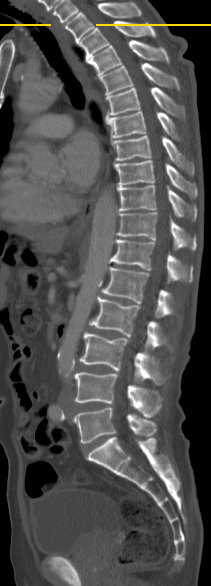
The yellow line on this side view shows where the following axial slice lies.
The line crosses the T2 vertebral body.
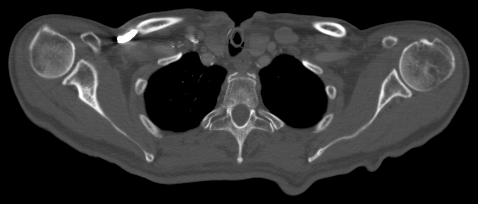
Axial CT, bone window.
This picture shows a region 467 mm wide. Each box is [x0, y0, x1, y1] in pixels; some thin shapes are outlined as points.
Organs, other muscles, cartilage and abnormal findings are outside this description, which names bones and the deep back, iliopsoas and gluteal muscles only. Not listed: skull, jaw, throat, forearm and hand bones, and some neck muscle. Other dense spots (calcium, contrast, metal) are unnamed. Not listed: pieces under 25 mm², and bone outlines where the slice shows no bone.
Labeled structures:
- T2 vertebra: [223, 77, 257, 106]
- Part of T3: outline 228,107 233,107 231,119 237,126 248,120 249,109 253,109 258,118 268,121 273,127 273,131 250,130 242,144 240,162 234,135 227,129 209,128 212,121 225,116
- Left 1st rib: [301, 60, 322, 73]
- Left 2nd rib: [326, 86, 336, 97]
- Left 3rd rib: [258, 109, 285, 128] and [317, 114, 333, 131]
- Right 1st rib: [157, 52, 180, 63]
- Right 2nd rib: [135, 78, 145, 93]
- Right 3rd rib: [201, 105, 223, 127] and [138, 114, 159, 136]
- Left clavicle: [312, 21, 346, 37]
- Right clavicle: [125, 17, 182, 36]
- Left humerus: [398, 38, 454, 91]
- Right humerus: [28, 26, 75, 78]
- Left scapula: outline 393,68 397,69 401,79 412,90 411,96 401,97 385,106 355,136 335,141 318,157 309,161 309,158 320,148 342,136 353,133 373,115 380,84 and [382, 36, 397, 47]
- Right scapula: outline 87,32 93,33 100,41 99,53 94,58 99,70 99,101 109,118 152,154 150,161 137,144 82,102 73,85 62,83 78,59 94,56 81,38
- Left deep back muscles: [246, 130, 274, 156]
- Right deep back muscles: [200, 132, 236, 156]